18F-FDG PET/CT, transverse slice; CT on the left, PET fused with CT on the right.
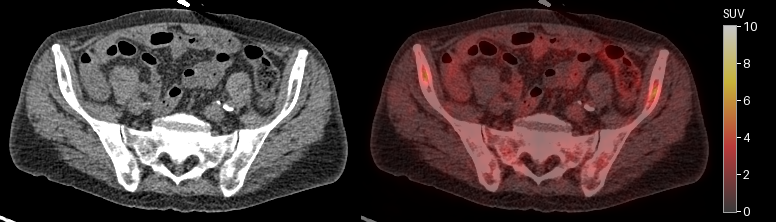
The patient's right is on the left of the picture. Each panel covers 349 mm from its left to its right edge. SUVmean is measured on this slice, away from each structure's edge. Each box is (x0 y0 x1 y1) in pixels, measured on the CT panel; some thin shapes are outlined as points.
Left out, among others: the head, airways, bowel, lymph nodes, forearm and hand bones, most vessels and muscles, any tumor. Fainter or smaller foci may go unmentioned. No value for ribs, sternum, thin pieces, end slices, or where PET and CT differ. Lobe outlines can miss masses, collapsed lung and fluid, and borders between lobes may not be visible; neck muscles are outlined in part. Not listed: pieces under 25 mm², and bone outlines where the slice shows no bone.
The slice passes through the pelvis.
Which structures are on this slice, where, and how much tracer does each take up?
| Structure | Location | Uptake |
|---|---|---|
| left iliac artery | (224 100 234 110) | - |
| right iliac artery | (138 83 148 92) | - |
| left iliac vein | (204 105 225 121) | mean SUV 1.7 |
| right iliac vein | (129 97 143 112) | - |
| left paraspinal muscles | (182 177 214 195) | mean SUV 1.0 |
| right paraspinal muscles | (142 173 171 193) | mean SUV 0.9 |
| left gluteus maximus | outline 293,153 302,154 294,166 268,183 249,187 253,177 | mean SUV 0.9 |
| right gluteus maximus | outline 56,147 77,151 108,171 112,183 104,183 91,173 65,163 56,155 | mean SUV 1.0 |
| left gluteus medius | outline 319,74 328,80 328,106 320,132 276,156 266,166 255,169 256,157 267,140 306,107 | mean SUV 1.1 |
| right gluteus medius | outline 35,74 40,76 44,92 55,109 98,140 108,154 108,164 99,163 72,144 49,138 36,129 27,101 30,80 | mean SUV 1.1 |
| left gluteus minimus | outline 307,60 311,60 317,70 314,81 302,107 294,115 287,116 298,99 | mean SUV 1.1 |
| right gluteus minimus | outline 49,57 58,90 77,116 62,110 45,86 44,62 | mean SUV 1.1 |
| left iliacus muscle | outline 290,56 294,56 294,64 282,109 269,121 249,126 244,116 250,110 266,114 275,106 279,83 | mean SUV 1.2 |
| left psoas muscle | (227 73 249 107) | mean SUV 1.1 |
| right psoas muscle | (112 68 137 104) | mean SUV 1.1 |
| right iliacus muscle | outline 72,68 81,95 90,102 114,107 117,111 115,118 96,118 84,109 73,89 | mean SUV 1.3 |
| left iliac bone | outline 299,50 306,51 306,58 294,106 266,134 241,186 231,195 224,195 219,176 238,147 239,131 263,127 283,109 290,73 | mean SUV 2.1 |
| right iliac bone | outline 55,43 68,65 75,98 83,109 96,119 118,125 121,143 137,165 138,181 134,190 119,183 115,165 98,134 62,95 52,50 | mean SUV 1.8 away from the focus |
| sacrum | (121 125 237 184) | mean SUV 1.9 |
| vertebra | (167 114 203 124) | - |
There is a focus of increased uptake in the right iliac bone (SUV up to 5.1 here), at (61 71 66 81).